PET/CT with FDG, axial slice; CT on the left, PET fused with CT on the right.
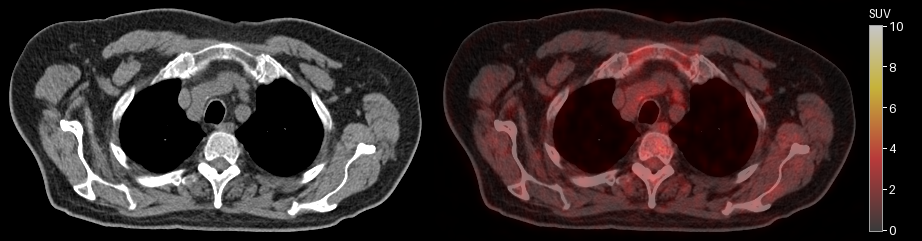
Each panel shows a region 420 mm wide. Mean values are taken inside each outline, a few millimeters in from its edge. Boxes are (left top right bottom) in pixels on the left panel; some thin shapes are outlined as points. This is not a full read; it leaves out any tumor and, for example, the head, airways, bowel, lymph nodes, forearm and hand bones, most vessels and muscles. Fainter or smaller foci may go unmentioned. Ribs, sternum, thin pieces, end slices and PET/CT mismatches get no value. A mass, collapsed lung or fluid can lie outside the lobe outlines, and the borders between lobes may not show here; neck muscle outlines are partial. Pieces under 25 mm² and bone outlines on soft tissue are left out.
Chest.
| Structure | Location | Uptake |
|---|---|---|
| lower lobe of the left lung | (270 167 300 174) | - |
| upper lobe of the left lung | (237 80 322 171) | mean SUV 0.6 |
| upper lobe of the right lung | (121 80 202 171) | mean SUV 0.6 |
| left paraspinal muscles | (224 178 256 203) | mean SUV 1.4 |
| right paraspinal muscles | (180 178 211 202) | mean SUV 1.4 |
| left scapula | outline 360,143 371,145 374,150 359,155 348,165 345,181 328,197 328,201 335,205 332,209 301,208 293,214 289,212 295,201 309,203 335,190 342,182 346,165 | - |
| right scapula | outline 62,120 80,123 82,154 86,163 103,181 127,187 135,203 132,209 128,207 130,203 125,192 111,185 94,181 93,199 75,190 74,186 85,180 86,170 78,155 77,138 61,128 | mean SUV 1.6 |
| sternum | (191 43 262 75) | - |
| vertebrae (parts of two levels) | (198 133 239 208) and (183 175 194 182) | mean SUV 2.6 |
| right ribs | (152 55 183 83) and (113 89 132 120) and (112 144 128 168) and (140 170 183 185) | - |
| left ribs | (281 67 292 80) and (312 93 331 128) and (301 164 322 182) | - |